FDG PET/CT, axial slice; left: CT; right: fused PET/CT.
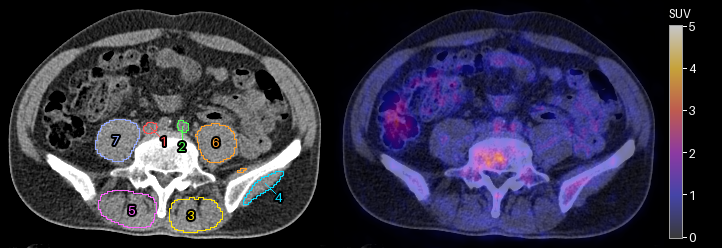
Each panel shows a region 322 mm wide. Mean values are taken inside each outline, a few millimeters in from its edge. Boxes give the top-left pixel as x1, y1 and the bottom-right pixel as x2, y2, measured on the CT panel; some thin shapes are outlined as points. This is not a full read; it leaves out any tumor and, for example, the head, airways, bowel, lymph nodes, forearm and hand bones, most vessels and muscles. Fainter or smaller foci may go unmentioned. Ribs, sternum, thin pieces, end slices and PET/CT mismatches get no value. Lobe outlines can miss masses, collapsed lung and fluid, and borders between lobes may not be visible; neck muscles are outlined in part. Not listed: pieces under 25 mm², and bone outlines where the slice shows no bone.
Level of the iliac crests.
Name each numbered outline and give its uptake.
1: right common iliac vein
2: left common iliac artery
3: left paraspinal muscles, mean SUV 0.6
4: left gluteus medius
5: right paraspinal muscles, mean SUV 0.6
6: left iliopsoas muscle, mean SUV 0.8
7: right psoas muscle, mean SUV 0.8
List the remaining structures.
Right common iliac artery: x1=158 y1=117 x2=171 y2=127
Left common iliac vein: x1=160 y1=128 x2=170 y2=130
Left iliac bone: outline 294,139 300,139 300,154 258,178 247,188 237,207 227,212 227,185 277,158; mean SUV 1.2
Right iliac bone: outline 46,153 91,179 95,191 92,200 84,200 75,185 47,163; mean SUV 1.1
Vertebra: outline 158,138 183,139 194,145 201,171 214,176 214,181 198,186 175,187 164,202 163,217 158,215 158,193 152,186 136,187 128,178 110,174 116,168 129,167 135,161 136,148; mean SUV 1.7